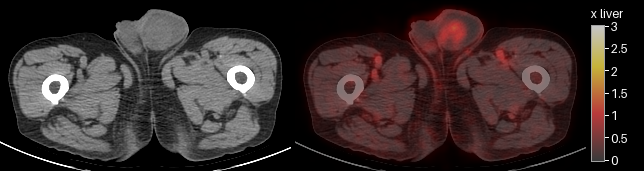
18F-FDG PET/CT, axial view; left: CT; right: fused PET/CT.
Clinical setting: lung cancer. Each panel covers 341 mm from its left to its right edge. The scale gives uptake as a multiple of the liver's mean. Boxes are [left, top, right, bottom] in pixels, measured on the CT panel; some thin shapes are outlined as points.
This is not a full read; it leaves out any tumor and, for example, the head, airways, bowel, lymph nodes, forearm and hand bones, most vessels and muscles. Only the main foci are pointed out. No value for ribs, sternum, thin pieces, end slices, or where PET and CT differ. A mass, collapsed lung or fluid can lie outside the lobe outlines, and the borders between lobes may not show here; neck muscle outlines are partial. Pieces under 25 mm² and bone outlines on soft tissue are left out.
Level of the upper thighs, below the pelvic bones.
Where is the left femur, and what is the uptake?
At [227, 65, 254, 93]; about 0.3 x liver.
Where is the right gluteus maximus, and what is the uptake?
At [46, 119, 106, 149]; about 0.3 x liver.
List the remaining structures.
Right femur: [41, 74, 68, 104]; about 0.3 x liver
Left gluteus maximus: [204, 108, 255, 147]; about 0.2 x liver